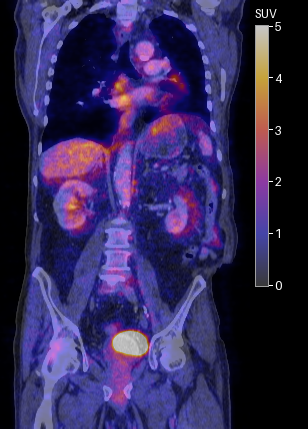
FDG PET/CT, coronal view; fused image.
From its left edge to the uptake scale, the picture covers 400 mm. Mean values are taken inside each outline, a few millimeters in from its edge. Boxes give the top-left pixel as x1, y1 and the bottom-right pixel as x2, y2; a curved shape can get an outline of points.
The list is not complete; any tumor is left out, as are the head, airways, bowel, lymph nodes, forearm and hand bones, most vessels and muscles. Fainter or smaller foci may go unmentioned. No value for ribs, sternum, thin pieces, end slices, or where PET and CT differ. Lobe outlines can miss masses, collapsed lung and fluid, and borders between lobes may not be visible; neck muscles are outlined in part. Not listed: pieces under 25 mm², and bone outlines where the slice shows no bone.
The plane lies in the middle of the trunk.
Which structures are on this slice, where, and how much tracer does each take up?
Left adrenal at x1=143 y1=163 x2=155 y2=175. The right adrenal is at x1=93 y1=154 x2=101 y2=171. Bladder x1=103 y1=333 x2=137 y2=362: peak above the display maximum of SUV 5. The left kidney is at x1=163 y1=195 x2=187 y2=233, mean SUV 1.9. Right kidney, x1=53 y1=180 x2=92 y2=228, mean SUV 1.6. Liver, x1=39 y1=139 x2=101 y2=179, mean SUV 2.5. Lower lobe of the left lung outline 166,90 178,92 180,96 183,96 188,101 193,101 198,97 205,97 205,106 209,116 208,123 200,115 182,113 181,111 165,113 146,123 144,116 147,112 165,111 174,100 172,94: mean SUV 0.7. Lower lobe of the right lung x1=41 y1=67 x2=120 y2=149: mean SUV 0.4. Upper lobe of the left lung x1=149 y1=15 x2=206 y2=100: mean SUV 0.6. The upper lobe of the right lung is at x1=51 y1=15 x2=115 y2=93, mean SUV 0.4. Pancreas x1=170 y1=167 x2=186 y2=183: mean SUV 1.1. Spleen, x1=196 y1=131 x2=212 y2=156, mean SUV 1.7. Stomach with its contents x1=139 y1=116 x2=186 y2=158: mean SUV 1.6; in or next to it: SUV up to 4.0 here. The left atrium is at x1=130 y1=88 x2=145 y2=100. Aorta, x1=114 y1=142 x2=131 y2=205 and x1=135 y1=41 x2=153 y2=57, mean SUV 1.6. Left iliac artery: x1=144 y1=307 x2=147 y2=316. Left iliac vein x1=121 y1=285 x2=136 y2=302 and x1=139 y1=311 x2=147 y2=327: mean SUV 1.1. Portal or splenic vein at x1=161 y1=167 x2=169 y2=171. The pulmonary artery is at x1=145 y1=60 x2=161 y2=76, mean SUV 2.0. The left gluteus medius is at x1=196 y1=294 x2=212 y2=344, mean SUV 0.5. Right gluteus medius, x1=21 y1=279 x2=40 y2=361, mean SUV 0.9. The left gluteus minimus is at x1=185 y1=303 x2=201 y2=349, mean SUV 0.5. The right gluteus minimus is at x1=34 y1=303 x2=52 y2=357, mean SUV 1.0. Left iliopsoas muscle, outline 138,257 142,257 150,264 159,297 170,309 179,301 185,288 190,285 186,299 179,307 179,310 159,331 154,331 152,327 151,315 138,284 and x1=177 y1=360 x2=194 y2=387, mean SUV 0.9. Right iliopsoas muscle outline 95,229 100,232 100,254 94,280 90,285 78,316 75,321 72,321 63,314 53,301 53,287 54,285 59,299 62,302 67,302 73,284 76,264 and x1=53 y1=388 x2=57 y2=394: mean SUV 0.8. Left iliac bone and acetabulum, outline 198,274 202,277 205,286 195,294 195,297 189,303 181,324 181,332 179,333 181,335 181,344 179,346 168,346 162,351 158,351 155,354 156,366 151,368 148,361 149,343 154,333 160,332 165,328 180,310, mean SUV 0.7. The left pubis is at x1=123 y1=382 x2=132 y2=398. Right iliac bone and acetabulum outline 36,266 40,266 48,275 52,301 77,328 87,360 86,370 83,370 83,363 79,356 74,355 70,349 65,347 53,349 50,346 50,341 54,334 53,318 48,303 43,297 41,285 37,277 32,274: mean SUV 0.9. Right pubis: x1=102 y1=386 x2=110 y2=400. Right clavicle: x1=68 y1=0 x2=81 y2=8. The left femur is at x1=160 y1=345 x2=184 y2=370, mean SUV 0.6. The right femur is at x1=34 y1=345 x2=78 y2=428, mean SUV 0.9. Left humerus x1=195 y1=0 x2=220 y2=8: mean SUV 0.5. Right humerus: x1=41 y1=0 x2=47 y2=8. Left scapula at x1=221 y1=69 x2=225 y2=100 and x1=201 y1=7 x2=214 y2=14. Right scapula outline 66,0 70,2 68,12 62,14 54,22 41,43 34,92 34,104 37,111 35,115 33,96 38,52 43,35 44,21 42,11 50,4 60,7: mean SUV 0.6. Vertebrae (parts of 7 levels) x1=121 y1=0 x2=136 y2=3 and x1=117 y1=2 x2=136 y2=20 and x1=121 y1=21 x2=131 y2=25 and x1=110 y1=217 x2=125 y2=222 and x1=105 y1=229 x2=130 y2=246 and x1=102 y1=251 x2=129 y2=269 and x1=100 y1=275 x2=123 y2=286: mean SUV 1.2. Right ribs: x1=90 y1=2 x2=107 y2=10 and x1=69 y1=22 x2=76 y2=27 and x1=57 y1=41 x2=61 y2=48 and x1=51 y1=54 x2=56 y2=63 and x1=48 y1=67 x2=53 y2=76 and x1=46 y1=81 x2=51 y2=89 and x1=45 y1=96 x2=48 y2=104 and x1=43 y1=116 x2=47 y2=125 and x1=38 y1=142 x2=40 y2=154 and x1=34 y1=176 x2=36 y2=186 and x1=34 y1=212 x2=37 y2=220. The left ribs are at x1=163 y1=11 x2=176 y2=16 and x1=186 y1=24 x2=195 y2=31 and x1=198 y1=41 x2=203 y2=48 and x1=202 y1=56 x2=207 y2=63 and x1=205 y1=71 x2=209 y2=78 and x1=205 y1=84 x2=209 y2=93 and x1=207 y1=101 x2=211 y2=110 and x1=210 y1=122 x2=214 y2=130 and x1=217 y1=150 x2=220 y2=160 and x1=222 y1=189 x2=225 y2=198.
On PET there is increased uptake at x1=112 y1=332 x2=147 y2=355, in or next to the bladder (peak above the display maximum of SUV 5).
A focus of increased uptake lies in the chest, near the midline, at x1=115 y1=82 x2=120 y2=89; SUV up to 3.9 here.